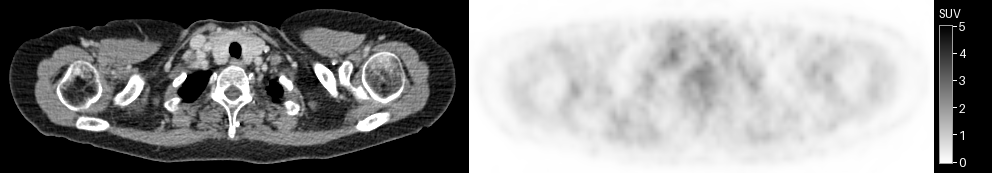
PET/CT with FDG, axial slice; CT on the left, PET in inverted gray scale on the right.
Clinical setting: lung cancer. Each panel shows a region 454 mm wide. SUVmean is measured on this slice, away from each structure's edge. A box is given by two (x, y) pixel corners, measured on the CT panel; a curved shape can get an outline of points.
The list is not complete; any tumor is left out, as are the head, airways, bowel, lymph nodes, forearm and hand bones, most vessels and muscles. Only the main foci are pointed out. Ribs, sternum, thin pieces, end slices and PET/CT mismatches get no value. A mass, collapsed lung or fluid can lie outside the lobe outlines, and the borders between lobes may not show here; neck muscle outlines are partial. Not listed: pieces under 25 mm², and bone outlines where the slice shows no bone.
Lower neck and top of the chest.
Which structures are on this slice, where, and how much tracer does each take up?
Anatomy and uptake:
Left upper lobe: (269, 82)-(280, 98)
Right upper lobe: (179, 72)-(208, 101)
Left thyroid lobe: (236, 34)-(263, 62); SUVmean 1.4
Right thyroid lobe: (211, 32)-(235, 62); SUVmean 1.1
Left deep back muscles: (239, 106)-(263, 131); SUVmean 0.7
Right deep back muscles: (198, 103)-(226, 128); SUVmean 0.7
Left clavicle: (314, 63)-(341, 96)
Right clavicle: (113, 75)-(143, 105); SUVmean 1.0
Left humerus: (362, 52)-(404, 102); SUVmean 0.5
Right humerus: (57, 61)-(101, 110); SUVmean 0.5
Left scapula: outline (344, 63) (350, 66) (349, 83) (353, 87) (361, 85) (370, 99) (360, 99) (346, 89) (340, 88) (339, 70) and (357, 112)-(388, 130); SUVmean 0.9
Right scapula: (77, 116)-(108, 130); SUVmean 0.6
Vertebra: (210, 66)-(251, 136); SUVmean 1.8
Right ribs: (173, 74)-(186, 85) and (165, 99)-(180, 110)
Left ribs: (279, 77)-(292, 88) and (285, 102)-(298, 113)